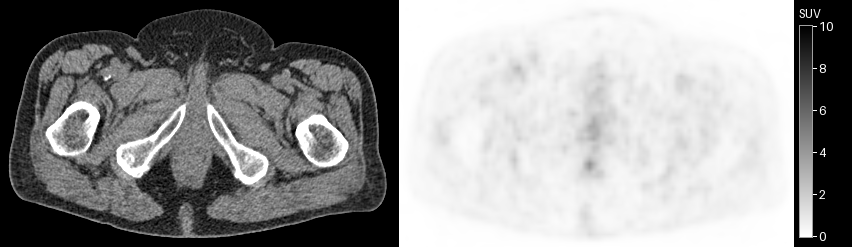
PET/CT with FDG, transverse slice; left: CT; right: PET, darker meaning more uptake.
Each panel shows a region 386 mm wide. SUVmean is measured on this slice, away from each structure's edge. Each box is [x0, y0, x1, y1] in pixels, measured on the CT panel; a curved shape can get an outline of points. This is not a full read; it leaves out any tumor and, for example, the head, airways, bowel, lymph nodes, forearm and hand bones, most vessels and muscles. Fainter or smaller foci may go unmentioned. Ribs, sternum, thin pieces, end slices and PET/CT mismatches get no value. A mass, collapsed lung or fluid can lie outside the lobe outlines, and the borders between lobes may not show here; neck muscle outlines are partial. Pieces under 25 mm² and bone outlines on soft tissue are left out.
Pelvic level.
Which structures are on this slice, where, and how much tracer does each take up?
| Structure | Location | Uptake |
|---|---|---|
| left gluteus maximus | [211, 167, 360, 220] | SUVmean 0.6 |
| right gluteus maximus | [35, 155, 159, 219] | SUVmean 0.6 |
| left iliopsoas | [297, 93, 319, 116] | SUVmean 1.0 |
| right iliopsoas | [80, 83, 100, 100] | SUVmean 0.9 |
| left inferior pubic (ischiopubic) ramus and ischium | outline 207,104 213,106 238,144 266,158 265,173 256,182 244,183 235,177 235,167 209,125 | SUVmean 0.9 |
| right inferior pubic (ischiopubic) ramus and ischium | outline 183,104 182,122 153,155 148,169 139,177 126,173 117,160 118,147 151,137 | SUVmean 0.7 |
| left femur | [295, 114, 348, 166] | SUVmean 0.7 |
| right femur | [46, 101, 99, 155] | SUVmean 0.4 |